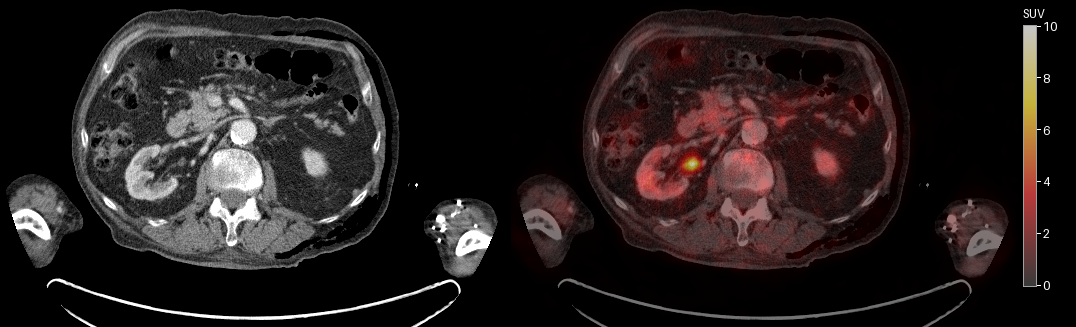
FDG PET/CT, axial view; left: CT; right: fused PET/CT.
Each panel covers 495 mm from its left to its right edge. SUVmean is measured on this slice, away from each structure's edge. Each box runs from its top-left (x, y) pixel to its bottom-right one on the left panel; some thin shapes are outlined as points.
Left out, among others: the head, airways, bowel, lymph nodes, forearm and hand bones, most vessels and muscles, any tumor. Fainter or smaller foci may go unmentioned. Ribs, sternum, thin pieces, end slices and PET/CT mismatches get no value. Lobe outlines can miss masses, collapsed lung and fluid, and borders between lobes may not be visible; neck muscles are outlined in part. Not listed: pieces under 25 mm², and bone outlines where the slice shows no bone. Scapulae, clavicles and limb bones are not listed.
Abdomen.
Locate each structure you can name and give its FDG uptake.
[{"structure": "left adrenal", "location": "(261, 116) to (283, 127)"}, {"structure": "left kidney", "location": "(303, 150) to (325, 175)", "uptake": "mean SUV 2.7"}, {"structure": "right kidney", "location": "(124, 144) to (177, 200)", "uptake": "mean SUV 2.7"}, {"structure": "pancreas", "location": "(188, 84) to (222, 129) and outline (308, 113) (316, 113) (318, 119) (323, 121) (327, 119) (331, 124) (337, 124) (344, 135) (334, 134) (328, 131) (327, 127) (315, 126) (314, 121) (304, 115)", "uptake": "mean SUV 2.2"}, {"structure": "aorta", "location": "(231, 119) to (256, 143)", "uptake": "mean SUV 1.8"}, {"structure": "left paraspinal muscles", "location": "(241, 215) to (308, 252)", "uptake": "mean SUV 0.9"}, {"structure": "right paraspinal muscles", "location": "(152, 216) to (222, 249)", "uptake": "mean SUV 0.7"}, {"structure": "left psoas muscle", "location": "(264, 165) to (273, 197)"}, {"structure": "right psoas muscle", "location": "(197, 175) to (205, 200)"}, {"structure": "vertebrae (parts of two levels)", "location": "(214, 148) to (260, 189) and (211, 198) to (219, 212) and (246, 199) to (259, 218) and outline (218, 205) (225, 208) (231, 216) (244, 207) (250, 212) (250, 217) (237, 222) (234, 244) (226, 241) (228, 225) (219, 215) (214, 214)", "uptake": "mean SUV 1.6"}, {"structure": "right ribs", "location": "(101, 62) to (111, 77) and (81, 130) to (86, 146) and (104, 198) to (116, 209) and (149, 219) to (165, 225)"}, {"structure": "left ribs", "location": "(363, 87) to (371, 103) and (374, 133) to (379, 152) and (351, 192) to (365, 206) and (318, 216) to (336, 221)"}]
On PET there is increased uptake at (171, 156) to (189, 171), in or next to the right kidney (SUV up to 9.6 here).